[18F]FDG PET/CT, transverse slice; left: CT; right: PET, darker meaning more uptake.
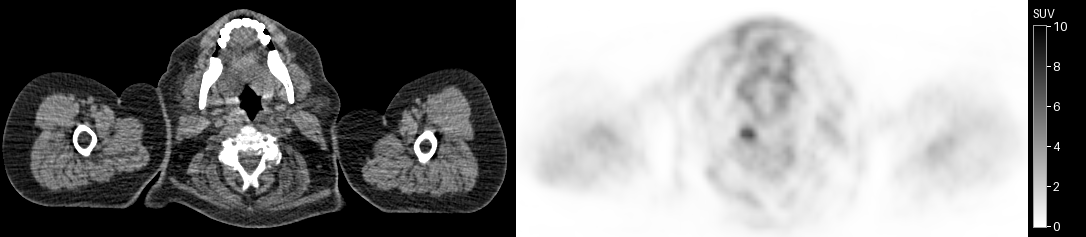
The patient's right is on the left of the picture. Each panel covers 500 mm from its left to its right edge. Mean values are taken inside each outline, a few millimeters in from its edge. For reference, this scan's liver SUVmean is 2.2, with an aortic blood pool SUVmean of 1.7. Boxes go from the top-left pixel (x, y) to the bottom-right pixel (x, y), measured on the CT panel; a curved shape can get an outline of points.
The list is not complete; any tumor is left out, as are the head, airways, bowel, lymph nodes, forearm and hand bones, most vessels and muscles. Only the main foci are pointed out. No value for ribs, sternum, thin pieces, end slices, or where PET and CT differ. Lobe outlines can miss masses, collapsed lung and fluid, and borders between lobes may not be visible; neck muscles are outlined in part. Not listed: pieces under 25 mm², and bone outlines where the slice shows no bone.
Level of the middle cervical spine.
| Structure | Location | Uptake |
|---|---|---|
| left humerus | (414, 130) to (436, 163) | SUVmean 2.3 |
| right humerus | (73, 124) to (96, 155) | SUVmean 2.5 |
| cervical vertebrae (parts of three levels) | (241, 125) to (254, 132) and (223, 133) to (276, 151) and outline (272, 148) (280, 153) (279, 161) (276, 155) (271, 158) (269, 154) (264, 158) (265, 167) (256, 176) (257, 186) (249, 184) (245, 189) (241, 173) (233, 164) (224, 163) (220, 158) (223, 150) (233, 150) (237, 163) (251, 175) (266, 150) | SUVmean 2.0 |
There is a focus of increased uptake at the level of the middle of the neck, right of the midline, next to the spine (peak SUV 7.1 in this picture), at (222, 123) to (241, 145). An area of increased uptake lies at the level of the middle of the neck, over 4 cm in front of the spine, near the midline, covering (220, 37) to (281, 121); peak SUV 5.2 in this picture. A focus of increased uptake lies at the level of the middle of the neck, over 4 cm in front of the spine, at (217, 22) to (265, 50); peak SUV 4.3 in this picture. Focal uptake at the level of the middle of the neck, over 4 cm in front of the spine, at (216, 54) to (223, 60): peak SUV 3.1 in this picture. At the edge of a vertebra, degenerative change or muscle can take up FDG; infection, inflammation or a tumor can look the same.